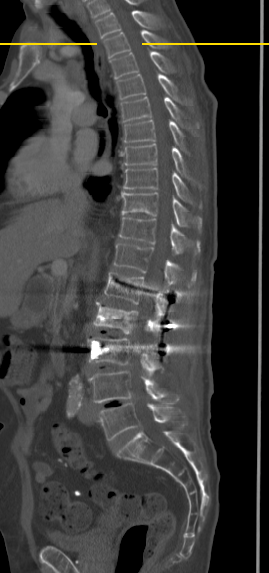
The yellow line on this side view shows where the following axial slice lies.
Level: T3.
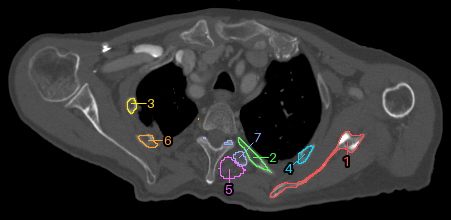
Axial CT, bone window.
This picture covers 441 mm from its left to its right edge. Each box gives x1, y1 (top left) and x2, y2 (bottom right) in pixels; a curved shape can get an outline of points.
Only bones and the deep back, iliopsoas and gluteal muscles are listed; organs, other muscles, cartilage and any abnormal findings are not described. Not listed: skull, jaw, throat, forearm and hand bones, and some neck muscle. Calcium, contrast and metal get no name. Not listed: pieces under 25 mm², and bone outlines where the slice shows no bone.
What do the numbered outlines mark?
1: left scapula
2: left rib 4
3: right rib 2
4: left rib 3
5: left paraspinal muscles
6: right rib 3
7: T4
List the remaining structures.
T3: x1=203 y1=103 x2=235 y2=133 and outline 198,137 208,140 213,148 219,148 223,143 232,145 215,163 214,181 209,184 206,181 209,157 203,146 196,141
Left rib 1: x1=282 y1=40 x2=298 y2=58
Left rib 2: x1=318 y1=77 x2=329 y2=108
Right rib 1: x1=146 y1=50 x2=174 y2=70
Sternum: x1=213 y1=21 x2=264 y2=40
Left clavicle: x1=255 y1=38 x2=266 y2=46
Right clavicle: x1=178 y1=20 x2=213 y2=45
Left humerus: x1=382 y1=81 x2=414 y2=118
Right humerus: x1=28 y1=46 x2=81 y2=101
Right scapula: outline 83,82 88,84 97,103 102,130 147,165 154,175 152,183 147,181 146,171 137,160 99,133 78,108 65,105
Right paraspinal muscles: x1=176 y1=146 x2=206 y2=173